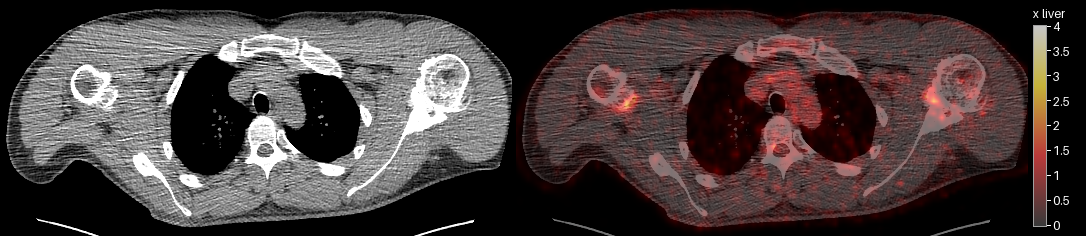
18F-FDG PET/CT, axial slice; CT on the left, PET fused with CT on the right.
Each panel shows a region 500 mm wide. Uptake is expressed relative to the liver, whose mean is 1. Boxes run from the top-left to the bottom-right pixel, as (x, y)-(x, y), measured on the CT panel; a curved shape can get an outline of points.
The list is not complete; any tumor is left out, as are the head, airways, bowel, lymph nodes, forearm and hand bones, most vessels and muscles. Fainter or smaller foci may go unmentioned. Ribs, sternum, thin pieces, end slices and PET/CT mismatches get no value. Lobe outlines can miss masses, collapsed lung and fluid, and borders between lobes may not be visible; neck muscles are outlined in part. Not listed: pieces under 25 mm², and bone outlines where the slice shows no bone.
The slice passes through the chest.
The left lower lobe is at (292, 141)-(332, 161). Right lower lobe: (209, 154)-(234, 173). Left upper lobe (284, 74)-(358, 158): mean uptake 0.3 times the liver's. The right upper lobe is at (172, 59)-(255, 173), mean uptake 0.3 times the liver's. The aorta is at (281, 93)-(300, 118). Left deep back muscles (272, 163)-(307, 195): mean uptake 0.3 times the liver's. Right deep back muscles (231, 166)-(263, 198): mean uptake 0.4 times the liver's. Left humerus, (415, 54)-(469, 113), mean uptake 0.5 times the liver's. Right humerus (70, 64)-(117, 105): mean uptake 0.5 times the liver's. Left scapula, outline (414, 88) (423, 101) (445, 113) (446, 117) (408, 135) (383, 169) (348, 195) (393, 153) (412, 110) (410, 100), mean uptake 0.7 times the liver's. The right scapula is at outline (138, 151) (144, 153) (160, 172) (177, 202) (189, 210) (189, 214) (180, 209) (168, 188) (157, 177) (145, 176) (138, 170) (133, 160) (133, 155), mean uptake 0.3 times the liver's. The sternum is at (239, 34)-(300, 56). The vertebra is at (246, 119)-(287, 176), mean uptake 0.8 times the liver's. The right ribs are at (167, 72)-(182, 102) and (163, 142)-(171, 158) and (180, 176)-(200, 185). The left ribs are at (311, 48)-(340, 76) and (360, 105)-(370, 125) and (278, 131)-(297, 155) and (355, 145)-(364, 158) and (312, 162)-(344, 175).
There is a focus of increased uptake in the right arm or shoulder (peak uptake 2.5 times the liver's mean), at (100, 94)-(121, 110).